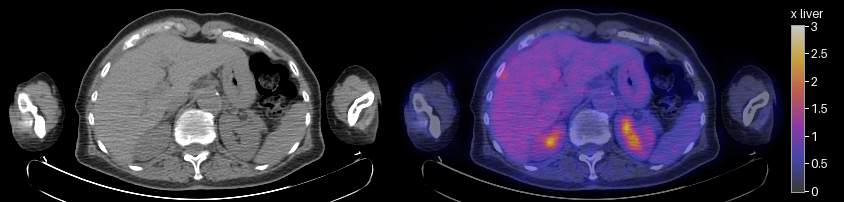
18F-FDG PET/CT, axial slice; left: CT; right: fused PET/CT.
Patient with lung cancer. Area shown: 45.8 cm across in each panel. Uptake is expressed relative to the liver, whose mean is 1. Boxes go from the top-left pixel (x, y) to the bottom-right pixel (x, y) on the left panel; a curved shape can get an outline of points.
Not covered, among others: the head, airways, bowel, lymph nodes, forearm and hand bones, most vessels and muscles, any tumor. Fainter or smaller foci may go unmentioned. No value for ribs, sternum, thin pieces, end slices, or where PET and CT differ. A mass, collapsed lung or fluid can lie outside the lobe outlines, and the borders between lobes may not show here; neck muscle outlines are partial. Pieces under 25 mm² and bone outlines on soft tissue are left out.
Abdomen.
[{"structure": "right adrenal gland", "location": "(163, 113) to (174, 120)"}, {"structure": "left kidney", "location": "(220, 114) to (258, 158)", "uptake": "mean uptake 1.3 times the liver's"}, {"structure": "right kidney", "location": "(136, 124) to (169, 158)", "uptake": "mean uptake 1.6 times the liver's"}, {"structure": "liver", "location": "(94, 35) to (247, 162)", "uptake": "here 1.0 times the whole liver's mean"}, {"structure": "pancreas", "location": "(249, 113) to (263, 129)"}, {"structure": "spleen", "location": "(254, 103) to (304, 163)", "uptake": "mean uptake 0.7 times the liver's"}, {"structure": "stomach", "location": "(222, 62) to (256, 108)", "uptake": "mean uptake 0.9 times the liver's"}, {"structure": "aorta", "location": "(197, 89) to (221, 112)", "uptake": "mean uptake 0.8 times the liver's"}, {"structure": "inferior vena cava", "location": "(166, 95) to (187, 112)"}, {"structure": "portal and splenic vein", "location": "(159, 82) to (167, 88)"}, {"structure": "left deep back muscles", "location": "(202, 156) to (249, 180)", "uptake": "mean uptake 0.4 times the liver's"}, {"structure": "right deep back muscles", "location": "(146, 159) to (192, 180)", "uptake": "mean uptake 0.4 times the liver's"}, {"structure": "left humerus", "location": "(348, 91) to (373, 124)", "uptake": "mean uptake 0.1 times the liver's"}, {"structure": "right humerus", "location": "(18, 94) to (44, 136)", "uptake": "mean uptake 0.2 times the liver's"}, {"structure": "vertebrae (parts of two levels)", "location": "(196, 111) to (211, 119) and (175, 129) to (214, 145) and (184, 154) to (204, 178)"}, {"structure": "right ribs", "location": "(124, 41) to (130, 48) and (101, 63) to (109, 76) and (92, 92) to (96, 100) and (89, 114) to (93, 124) and (98, 141) to (105, 151) and (129, 166) to (140, 169)"}, {"structure": "left ribs", "location": "(290, 62) to (298, 75) and (303, 91) to (308, 100) and (305, 113) to (309, 124) and (289, 142) to (298, 153) and (256, 165) to (267, 169)"}]
Increased uptake in or close to the left kidney lies at (228, 122) to (242, 144); peak uptake 2.6 times the liver's mean. On PET there is increased uptake at (151, 137) to (158, 144), in or next to the right kidney (peak uptake 2.5 times the liver's mean).